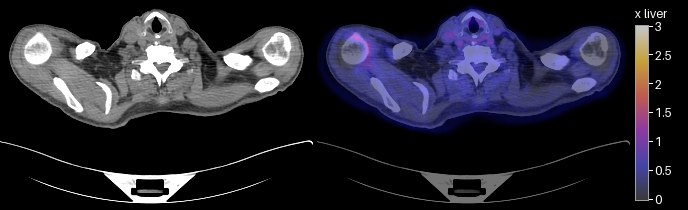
18F-FDG PET/CT, axial view; left: CT; right: fused PET/CT.
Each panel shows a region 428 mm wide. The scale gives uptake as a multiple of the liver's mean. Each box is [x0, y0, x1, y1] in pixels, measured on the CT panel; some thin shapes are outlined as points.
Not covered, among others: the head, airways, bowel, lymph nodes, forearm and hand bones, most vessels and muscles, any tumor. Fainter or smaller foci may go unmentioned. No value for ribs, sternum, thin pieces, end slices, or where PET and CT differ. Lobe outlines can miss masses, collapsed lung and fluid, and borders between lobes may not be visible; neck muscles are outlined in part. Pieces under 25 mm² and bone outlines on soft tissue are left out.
Lower neck.
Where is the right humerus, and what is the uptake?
At [24, 32, 53, 65]; mean uptake 0.3 times the liver's.
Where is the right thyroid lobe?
At [138, 29, 143, 37].
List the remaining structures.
Right deep back muscles (part): [134, 75, 155, 96]; mean uptake 0.6 times the liver's
Left scapula: [255, 77, 278, 92]; mean uptake 0.4 times the liver's
Vertebrae (parts of three levels): [150, 46, 170, 52] and outline 171,50 177,60 186,58 188,61 182,62 177,70 171,71 159,85 152,72 144,72 139,63 132,62 147,60 149,52 161,57 169,54 and [132, 70, 139, 79]; mean uptake 0.5 times the liver's
Right scapula: outline 55,77 64,82 82,107 81,111 75,110 68,104 64,95 53,82 and [93, 81, 111, 112]; mean uptake 0.4 times the liver's
Left deep back muscles (part): [166, 74, 186, 96]; mean uptake 0.5 times the liver's
Left clavicle: [224, 53, 252, 69]; mean uptake 0.5 times the liver's
Right clavicle: [74, 42, 94, 59]; mean uptake 0.3 times the liver's
Left humerus: [262, 32, 291, 66]; mean uptake 0.1 times the liver's